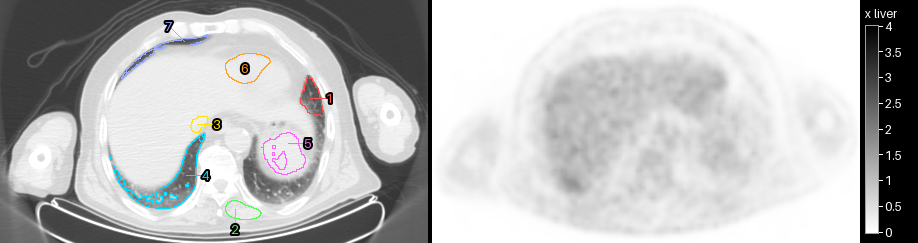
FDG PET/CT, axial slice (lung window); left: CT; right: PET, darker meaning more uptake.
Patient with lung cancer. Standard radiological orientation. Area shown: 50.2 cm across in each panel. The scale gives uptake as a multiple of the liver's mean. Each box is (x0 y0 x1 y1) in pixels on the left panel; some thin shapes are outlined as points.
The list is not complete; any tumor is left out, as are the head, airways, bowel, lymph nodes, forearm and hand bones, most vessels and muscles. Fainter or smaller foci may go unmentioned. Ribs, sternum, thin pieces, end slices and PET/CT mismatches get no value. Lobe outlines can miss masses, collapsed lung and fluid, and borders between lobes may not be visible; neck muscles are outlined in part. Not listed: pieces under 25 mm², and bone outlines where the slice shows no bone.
Level of the lung bases and upper abdomen.
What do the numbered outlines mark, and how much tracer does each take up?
1: upper lobe of the left lung
2: left paraspinal muscles, about 0.3 x liver
3: IVC
4: lower lobe of the right lung, about 0.5 x liver
5: spleen, about 0.9 x liver
6: right ventricle, about 0.8 x liver
7: middle lobe of the right lung
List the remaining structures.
Liver: (109 58 298 181); mean uptake on this slice 1.0 times the whole liver's mean
Lower lobe of the left lung: outline 255,134 258,136 261,169 269,177 280,181 298,178 310,171 311,164 316,161 316,152 320,152 312,180 295,199 272,204 251,194 243,177 243,160 249,154 and (310 114 324 150); about 0.4 x liver
Stomach with its contents: (264 119 287 140)
Heart muscle: (256 63 289 98)
Left ventricle: (272 70 282 82)
Aorta: (224 127 250 151); about 0.8 x liver
Right paraspinal muscles: (187 200 215 219); about 0.5 x liver
Left humerus: (381 103 399 124); about 0.2 x liver
Right humerus: (29 146 50 168); about 0.2 x liver
Sternum: (196 22 224 35)
Vertebrae (parts of three levels): (200 146 236 191) and (211 192 232 204) and (217 210 221 215)
Right ribs: (105 75 116 100) and (100 119 105 143) and (103 158 113 180) and outline 199,177 202,179 203,184 194,200 194,204 183,212 176,213 176,210 195,191 and (124 200 156 219)
Left ribs: (285 45 306 65) and (318 81 329 102) and (327 115 333 140) and (318 153 327 182) and (237 177 258 204) and (278 198 306 214)